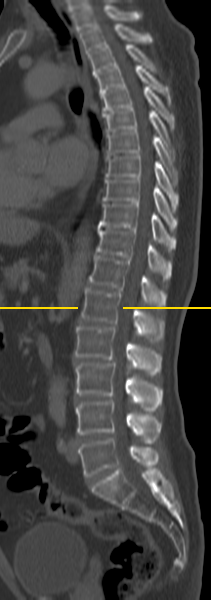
The yellow line on this side view shows where the following axial slice lies.
The slice is at L1.
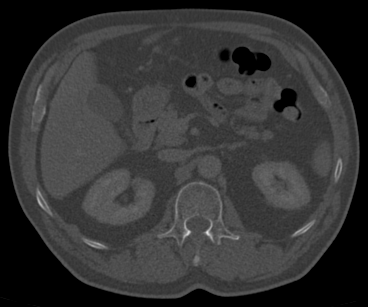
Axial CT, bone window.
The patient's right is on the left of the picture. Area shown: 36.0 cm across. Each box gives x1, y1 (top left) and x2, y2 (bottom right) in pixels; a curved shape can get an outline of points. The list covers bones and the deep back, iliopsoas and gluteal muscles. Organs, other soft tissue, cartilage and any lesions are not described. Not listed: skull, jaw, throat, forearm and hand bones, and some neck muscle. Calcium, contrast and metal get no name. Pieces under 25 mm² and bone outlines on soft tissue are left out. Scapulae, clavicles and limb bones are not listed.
[{"structure": "L1 vertebra", "location": "x1=157 y1=182 x2=238 y2=244"}, {"structure": "left 9th rib", "location": "x1=321 y1=90 x2=329 y2=104"}, {"structure": "left 10th rib", "location": "x1=334 y1=158 x2=341 y2=180"}, {"structure": "left 11th rib", "location": "x1=293 y1=219 x2=315 y2=235"}, {"structure": "right 9th rib", "location": "x1=33 y1=101 x2=44 y2=124"}, {"structure": "right 10th rib", "location": "x1=36 y1=188 x2=50 y2=214"}, {"structure": "right 11th rib", "location": "x1=82 y1=238 x2=106 y2=247"}, {"structure": "left deep back muscles", "location": "x1=205 y1=239 x2=281 y2=277"}, {"structure": "right deep back muscles", "location": "x1=108 y1=242 x2=190 y2=280"}, {"structure": "left psoas", "location": "x1=227 y1=207 x2=238 y2=224"}, {"structure": "right psoas", "location": "x1=164 y1=210 x2=169 y2=221"}]